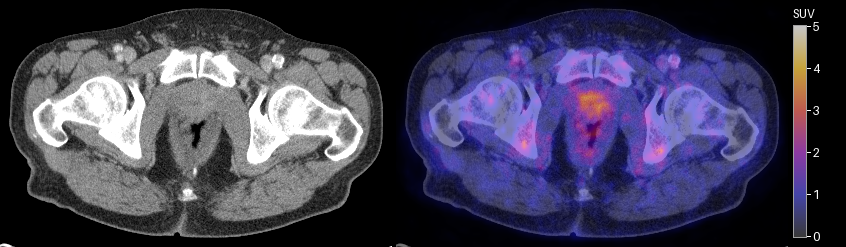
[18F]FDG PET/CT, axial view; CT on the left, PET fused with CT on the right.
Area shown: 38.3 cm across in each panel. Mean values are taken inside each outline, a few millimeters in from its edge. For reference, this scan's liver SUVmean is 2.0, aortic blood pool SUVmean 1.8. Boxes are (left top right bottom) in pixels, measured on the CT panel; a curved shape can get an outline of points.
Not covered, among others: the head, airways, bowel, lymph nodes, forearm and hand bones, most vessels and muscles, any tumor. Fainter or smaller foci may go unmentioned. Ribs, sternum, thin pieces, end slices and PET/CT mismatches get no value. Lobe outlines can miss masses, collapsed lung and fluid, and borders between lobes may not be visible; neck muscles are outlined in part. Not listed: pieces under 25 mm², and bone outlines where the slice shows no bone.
Pelvis.
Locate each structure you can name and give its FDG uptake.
[{"structure": "left femoral artery", "location": "(273 55 283 66)"}, {"structure": "right femoral artery", "location": "(114 44 121 51)"}, {"structure": "left femoral vein", "location": "(261 55 272 69)"}, {"structure": "right femoral vein", "location": "(122 47 135 60)"}, {"structure": "left gluteus maximus", "location": "(213 163 337 219)", "uptake": "SUVmean about 0.7"}, {"structure": "right gluteus maximus", "location": "(45 149 163 214)", "uptake": "SUVmean about 0.7"}, {"structure": "left iliopsoas", "location": "(285 61 327 97)", "uptake": "SUVmean about 0.9"}, {"structure": "right iliopsoas", "location": "(79 52 110 69)", "uptake": "SUVmean about 0.8"}, {"structure": "left acetabulum and ischium", "location": "(247 89 289 163)", "uptake": "SUVmean about 1.4"}, {"structure": "left pubic bone", "location": "(199 52 235 86)", "uptake": "SUVmean about 1.4"}, {"structure": "right acetabulum and ischium", "location": "(99 80 144 157)", "uptake": "SUVmean about 1.4"}, {"structure": "right pubic bone", "location": "(161 49 195 83)", "uptake": "SUVmean about 1.3"}, {"structure": "coccyx or lowest sacrum", "location": "(182 189 195 200)"}, {"structure": "left femur", "location": "(268 84 362 160)", "uptake": "SUVmean about 0.8"}, {"structure": "right femur", "location": "(33 76 126 145)", "uptake": "SUVmean about 0.8"}]